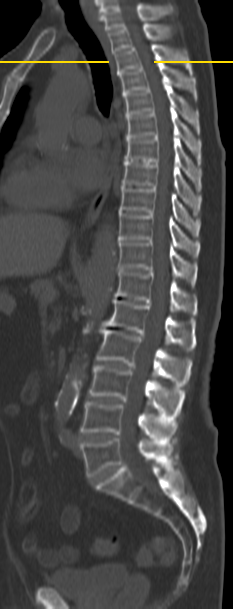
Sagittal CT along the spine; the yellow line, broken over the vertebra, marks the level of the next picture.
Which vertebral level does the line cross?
The line runs through the body of T3.
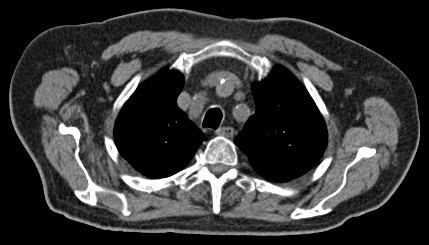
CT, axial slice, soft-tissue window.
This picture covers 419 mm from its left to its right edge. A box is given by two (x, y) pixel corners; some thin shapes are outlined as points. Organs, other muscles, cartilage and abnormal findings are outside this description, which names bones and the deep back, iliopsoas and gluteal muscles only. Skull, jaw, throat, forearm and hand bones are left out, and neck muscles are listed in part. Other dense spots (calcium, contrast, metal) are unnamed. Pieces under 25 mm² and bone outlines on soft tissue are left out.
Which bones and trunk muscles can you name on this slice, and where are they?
[{"structure": "T3 vertebra", "location": "(203, 136)-(236, 165) and (211, 176)-(227, 212)"}, {"structure": "part of T4", "location": "outline (203, 167) (215, 178) (203, 177) (201, 182) (190, 188) (182, 188) (180, 186) (189, 176) (198, 175) and (237, 179)-(253, 191) and (223, 169)-(236, 177)"}, {"structure": "left 2nd rib", "location": "(305, 79)-(327, 115)"}, {"structure": "left 3rd rib", "location": "(313, 158)-(330, 180)"}, {"structure": "left 4th rib", "location": "(252, 179)-(290, 194)"}, {"structure": "right 1st rib", "location": "(171, 56)-(182, 68)"}, {"structure": "right 2nd rib", "location": "(114, 76)-(138, 109)"}, {"structure": "right 3rd rib", "location": "(106, 138)-(116, 162)"}, {"structure": "right 4th rib", "location": "outline (198, 156) (201, 163) (195, 171) (178, 184) (172, 183) (155, 191) (134, 188) (123, 178) (168, 178) (193, 166)"}, {"structure": "sternum", "location": "outline (224, 40) (235, 44) (251, 57) (259, 58) (260, 69) (231, 55) (215, 54) (192, 61) (192, 55)"}, {"structure": "left scapula", "location": "outline (361, 147) (374, 149) (375, 152) (347, 169) (343, 186) (322, 205) (328, 211) (292, 217) (297, 208) (311, 209) (340, 187) (346, 167)"}, {"structure": "right scapula", "location": "outline (62, 124) (78, 130) (77, 154) (88, 176) (96, 185) (123, 194) (126, 214) (121, 199) (114, 193) (99, 192) (95, 204) (77, 196) (76, 191) (87, 186) (87, 179) (75, 157) (74, 139) (59, 130)"}, {"structure": "left deep back muscles", "location": "(223, 184)-(253, 208)"}, {"structure": "right deep back muscles", "location": "(177, 184)-(210, 208)"}]